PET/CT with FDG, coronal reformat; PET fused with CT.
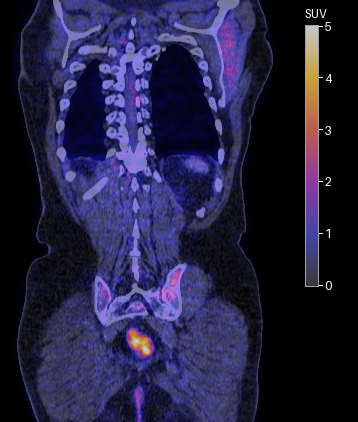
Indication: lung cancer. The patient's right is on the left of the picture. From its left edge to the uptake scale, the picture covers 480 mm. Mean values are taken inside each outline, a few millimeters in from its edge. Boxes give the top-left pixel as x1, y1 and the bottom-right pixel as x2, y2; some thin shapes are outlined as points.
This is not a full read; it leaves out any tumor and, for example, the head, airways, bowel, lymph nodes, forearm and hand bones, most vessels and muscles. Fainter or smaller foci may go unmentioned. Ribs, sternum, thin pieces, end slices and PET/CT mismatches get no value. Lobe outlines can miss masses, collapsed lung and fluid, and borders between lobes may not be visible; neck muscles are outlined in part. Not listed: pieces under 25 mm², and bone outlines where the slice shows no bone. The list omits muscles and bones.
The plane lies in the back part of the trunk.
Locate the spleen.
At x1=188 y1=159 x2=207 y2=172.
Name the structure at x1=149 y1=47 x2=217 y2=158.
Left lower lobe, SUVmean about 0.3.
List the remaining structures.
Right lower lobe: x1=65 y1=73 x2=104 y2=158 and x1=89 y1=68 x2=94 y2=70; SUVmean about 0.4
There is also increased uptake at x1=131 y1=336 x2=148 y2=353 (peak over SUV 5, where the scale ends), outside the named organs.